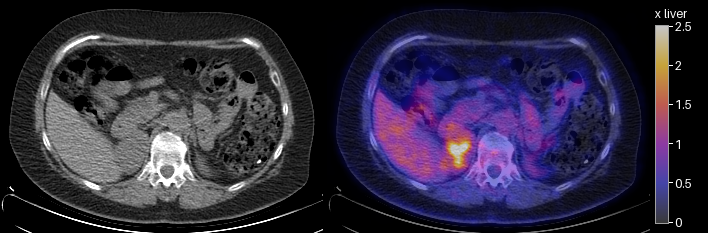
18F-FDG PET/CT, axial slice; CT on the left, PET fused with CT on the right.
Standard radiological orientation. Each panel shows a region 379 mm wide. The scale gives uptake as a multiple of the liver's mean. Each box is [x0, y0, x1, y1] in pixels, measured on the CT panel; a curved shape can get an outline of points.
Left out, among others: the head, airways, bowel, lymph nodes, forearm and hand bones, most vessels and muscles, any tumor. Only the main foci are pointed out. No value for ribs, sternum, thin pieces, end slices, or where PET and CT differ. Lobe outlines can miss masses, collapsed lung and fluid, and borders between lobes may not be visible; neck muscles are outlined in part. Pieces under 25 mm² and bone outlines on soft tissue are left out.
Abdomen.
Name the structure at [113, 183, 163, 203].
Right deep back muscles, mean uptake 0.5 times the liver's.
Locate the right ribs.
At [41, 85, 47, 97] and [43, 133, 49, 150] and [84, 181, 100, 189].
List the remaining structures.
Left ribs: [272, 73, 279, 85] and [283, 104, 287, 114] and [274, 145, 282, 158] and [228, 183, 243, 190]
Liver: [46, 92, 122, 182]; mean uptake on this slice 1.1 times the whole liver's mean
Left adrenal gland: [193, 137, 195, 145]
Vertebra: [149, 134, 185, 187]; mean uptake 0.8 times the liver's
Pancreas: [125, 98, 158, 122]; mean uptake 0.8 times the liver's
Right kidney: [115, 132, 148, 171]; mean uptake 2.1 times the liver's
Inferior vena cava: [145, 121, 156, 125]
Aorta: [165, 111, 189, 131]; mean uptake 0.8 times the liver's
Left kidney: [196, 155, 208, 173]
Left deep back muscles: [172, 183, 220, 207]; mean uptake 0.4 times the liver's
Increased uptake in or close to the right kidney lies at [122, 142, 141, 165]; peak above 2.5 times the liver's mean, the top of the scale.